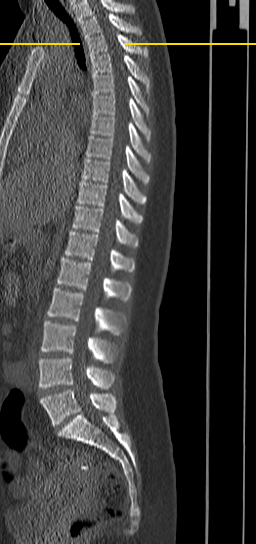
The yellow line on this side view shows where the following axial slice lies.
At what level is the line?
The slice is at T3.
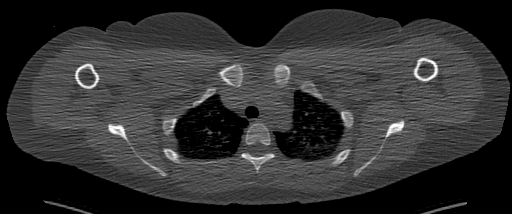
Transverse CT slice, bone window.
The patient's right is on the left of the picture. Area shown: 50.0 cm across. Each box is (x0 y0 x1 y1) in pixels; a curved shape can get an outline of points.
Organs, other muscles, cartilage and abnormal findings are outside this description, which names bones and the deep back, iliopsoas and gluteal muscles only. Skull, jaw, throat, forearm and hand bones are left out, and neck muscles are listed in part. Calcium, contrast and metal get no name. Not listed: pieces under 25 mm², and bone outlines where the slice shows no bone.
On this slice:
T3 vertebra: (246 123 270 144) and (241 153 274 169)
Left 1st rib: (301 82 322 99)
Left 2nd rib: (341 111 353 127)
Left 3rd rib: (331 150 348 164)
Right 1st rib: (192 88 216 107)
Right 2nd rib: (163 119 176 135)
Right 3rd rib: (164 150 180 162)
Left clavicle: (271 63 290 85)
Right clavicle: (218 64 244 86)
Left humerus: (413 57 438 81)
Right humerus: (74 63 99 89)
Left scapula: outline 399,119 404,122 402,130 389,136 375,158 360,172 354,174 356,169 377,153 389,124
Right scapula: outline 111,122 120,123 135,152 165,174 160,174 144,163 125,140 113,135 108,129 108,124
Left deep back muscles: (261 160 291 182)
Right deep back muscles: (224 160 254 182)